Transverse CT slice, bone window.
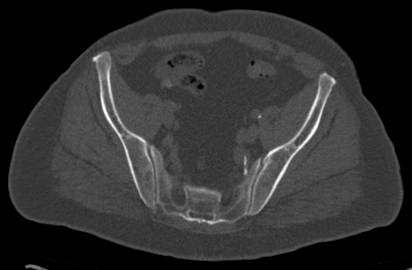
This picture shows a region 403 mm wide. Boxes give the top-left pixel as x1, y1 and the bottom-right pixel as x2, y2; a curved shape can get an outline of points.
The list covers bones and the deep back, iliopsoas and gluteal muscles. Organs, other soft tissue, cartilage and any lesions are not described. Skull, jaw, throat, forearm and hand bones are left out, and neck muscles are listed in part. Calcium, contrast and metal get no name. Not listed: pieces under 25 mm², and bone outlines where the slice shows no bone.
Pelvis.
| Structure | Location |
|---|---|
| left iliac bone | outline 324,72 333,77 335,84 324,101 317,128 293,155 266,204 260,211 248,213 254,178 262,160 302,124 318,97 319,75 |
| right iliac bone | outline 104,51 109,52 110,87 116,110 149,145 155,183 153,207 148,207 140,197 124,146 100,104 99,77 93,57 |
| sacrum | outline 153,148 160,152 163,168 170,178 169,196 174,205 183,206 187,201 184,190 187,185 218,192 218,210 221,212 236,204 245,171 260,161 250,186 247,214 233,222 207,224 165,213 156,202 |
| right paraspinal muscles | x1=173 y1=217 x2=189 y2=225 |
| left gluteus maximus | x1=262 y1=175 x2=360 y2=227 |
| right gluteus maximus | x1=51 y1=149 x2=143 y2=217 |
| left gluteus medius | x1=285 y1=105 x2=357 y2=190 |
| right gluteus medius | x1=60 y1=81 x2=127 y2=177 |
| left gluteus minimus | outline 333,89 340,95 341,105 333,115 329,130 306,156 296,159 297,152 318,128 325,101 |
| right gluteus minimus | outline 91,71 95,74 99,105 118,140 116,145 100,127 88,100 85,78 |
| left iliopsoas muscle | x1=257 y1=80 x2=318 y2=147 |
| right iliopsoas muscle | x1=111 y1=74 x2=161 y2=134 |